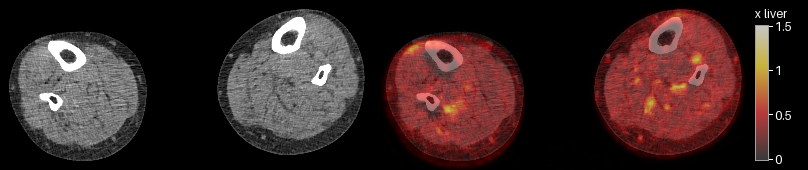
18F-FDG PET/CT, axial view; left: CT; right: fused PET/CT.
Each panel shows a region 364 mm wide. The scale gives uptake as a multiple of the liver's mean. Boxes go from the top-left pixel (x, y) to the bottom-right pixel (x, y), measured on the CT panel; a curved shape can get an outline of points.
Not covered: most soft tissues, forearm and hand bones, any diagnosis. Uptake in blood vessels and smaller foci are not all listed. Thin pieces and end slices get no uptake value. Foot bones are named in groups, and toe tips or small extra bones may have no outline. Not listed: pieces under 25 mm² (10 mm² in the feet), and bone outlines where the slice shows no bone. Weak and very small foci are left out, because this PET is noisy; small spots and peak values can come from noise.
The slice passes through the lower legs.
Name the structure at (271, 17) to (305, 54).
Left tibia, mean uptake 0.2 times the liver's.
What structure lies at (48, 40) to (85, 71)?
Right tibia, mean uptake 0.2 times the liver's.
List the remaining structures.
Left fibula: (311, 64) to (330, 85)
Right fibula: (39, 93) to (61, 110); mean uptake 0.3 times the liver's